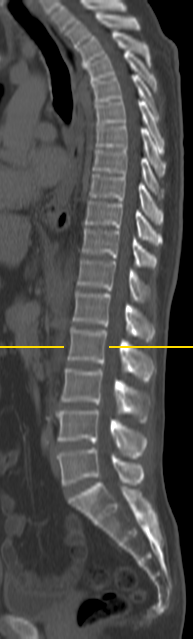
The yellow line on this side view shows where the following axial slice lies.
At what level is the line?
Level: L2.
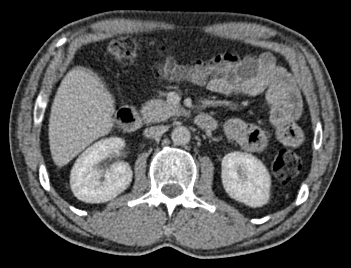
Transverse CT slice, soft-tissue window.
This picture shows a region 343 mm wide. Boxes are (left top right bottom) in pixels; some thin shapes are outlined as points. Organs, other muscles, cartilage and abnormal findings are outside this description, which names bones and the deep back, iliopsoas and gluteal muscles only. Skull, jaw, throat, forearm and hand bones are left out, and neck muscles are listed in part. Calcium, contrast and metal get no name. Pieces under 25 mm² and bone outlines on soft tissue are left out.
| Structure | Location |
|---|---|
| L2 vertebra | (128 147 214 214) |
| left 10th rib | (313 122 321 147) |
| left 11th rib | (296 184 308 203) |
| left 12th rib | (252 216 268 223) |
| right 10th rib | (35 98 44 121) |
| right 11th rib | (39 165 47 189) |
| right 12th rib | (70 207 86 214) |
| left deep back muscles | (175 210 246 244) |
| right deep back muscles | (91 207 164 241) |
| left psoas | (198 158 212 195) |
| right psoas | (135 156 146 189) |